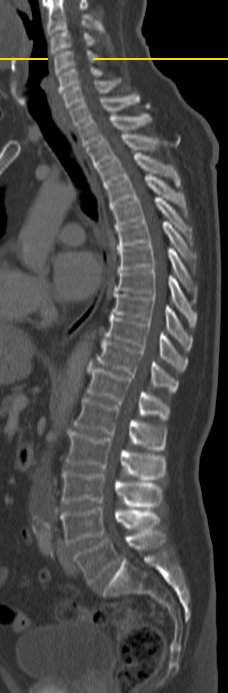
The yellow line on this side view shows where the following axial slice lies.
The slice is at C4.
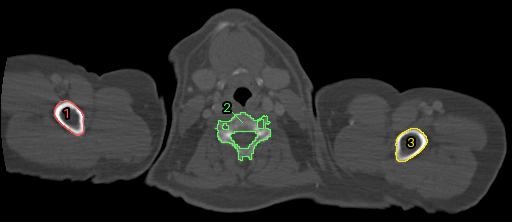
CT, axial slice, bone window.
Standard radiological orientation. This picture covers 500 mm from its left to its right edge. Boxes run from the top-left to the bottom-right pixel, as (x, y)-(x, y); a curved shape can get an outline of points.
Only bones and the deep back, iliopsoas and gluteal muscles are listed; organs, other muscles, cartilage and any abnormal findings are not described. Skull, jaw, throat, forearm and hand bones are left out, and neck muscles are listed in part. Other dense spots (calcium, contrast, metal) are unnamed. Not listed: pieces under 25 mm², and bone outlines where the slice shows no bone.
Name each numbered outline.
1: right humerus
2: C4 vertebra
3: left humerus